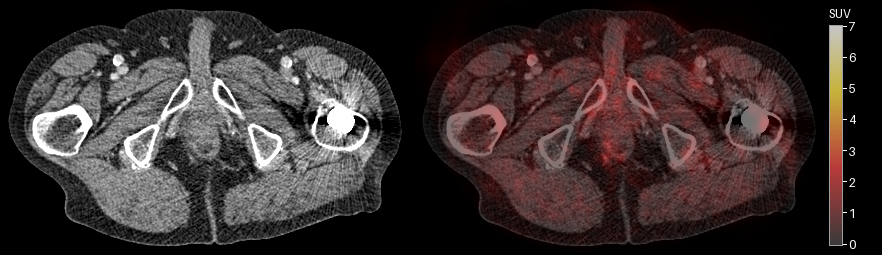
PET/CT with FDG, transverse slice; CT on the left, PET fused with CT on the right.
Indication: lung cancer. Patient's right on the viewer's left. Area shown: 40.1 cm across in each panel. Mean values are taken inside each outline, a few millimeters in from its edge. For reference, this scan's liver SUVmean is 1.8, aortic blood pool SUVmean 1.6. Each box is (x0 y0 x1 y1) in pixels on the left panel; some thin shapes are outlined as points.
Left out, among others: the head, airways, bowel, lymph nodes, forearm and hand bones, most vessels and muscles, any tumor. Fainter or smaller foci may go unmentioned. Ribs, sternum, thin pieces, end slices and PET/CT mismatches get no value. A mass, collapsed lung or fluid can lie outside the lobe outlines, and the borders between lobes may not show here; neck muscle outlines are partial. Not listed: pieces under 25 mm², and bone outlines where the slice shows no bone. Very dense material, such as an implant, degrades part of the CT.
Pelvic level.
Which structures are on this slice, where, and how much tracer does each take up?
Anatomy and uptake:
- Left gluteus maximus: (227 163 359 222); SUVmean 0.6
- Right gluteus maximus: (70 158 185 230); SUVmean 0.7
- Right iliopsoas: (80 83 99 106); SUVmean 0.4
- Left inferior pubic (ischiopubic) ramus and ischium: outline 215,78 219,78 230,91 247,123 257,124 279,135 282,141 279,151 265,168 258,168 251,137 244,124 224,111 215,99 212,93; SUVmean 0.7
- Right inferior pubic (ischiopubic) ramus and ischium: outline 183,80 190,81 193,91 190,100 160,123 148,166 132,168 124,140 158,122; SUVmean 0.6
- Left femur: (311 102 367 152) and (318 107 325 115); SUVmean 0.4
- Right femur: (32 105 91 156); SUVmean 0.8